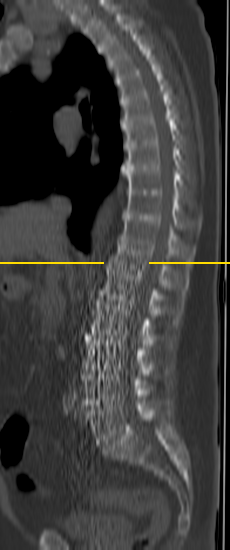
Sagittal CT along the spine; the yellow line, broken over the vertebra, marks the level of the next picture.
The line crosses the T12 vertebral body.
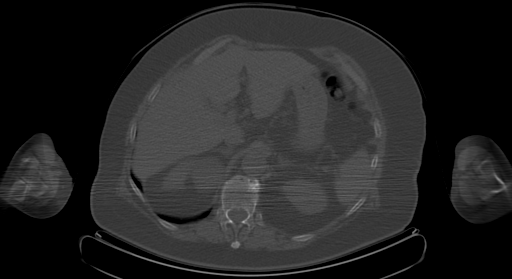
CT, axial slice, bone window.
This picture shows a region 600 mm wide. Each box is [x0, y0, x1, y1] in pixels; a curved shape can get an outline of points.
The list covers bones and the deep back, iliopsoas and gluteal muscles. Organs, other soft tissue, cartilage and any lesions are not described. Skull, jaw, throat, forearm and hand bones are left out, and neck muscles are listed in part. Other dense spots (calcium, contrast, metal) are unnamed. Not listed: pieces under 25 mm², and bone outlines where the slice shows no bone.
On this slice:
Part of T11: [231, 241, 239, 247]
T12: [220, 176, 259, 229]
Left rib 8: [374, 120, 380, 136]
Left rib 9: [371, 155, 377, 167]
Left rib 10: [347, 197, 365, 214]
Left rib 11: [293, 234, 313, 241]
Right rib 8: [149, 85, 159, 100]
Right rib 9: [131, 125, 135, 139]
Right rib 10: [129, 179, 142, 199]
Right rib 11: [158, 219, 175, 229]
Left paraspinal muscles: [241, 229, 285, 249]
Right paraspinal muscles: [185, 224, 230, 242]